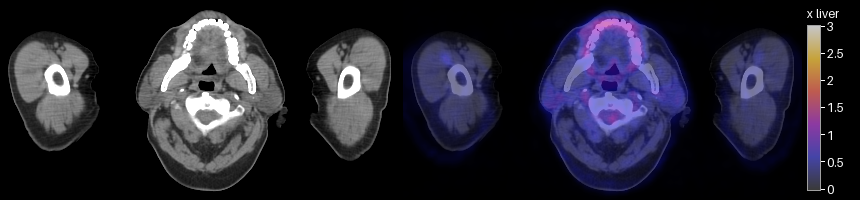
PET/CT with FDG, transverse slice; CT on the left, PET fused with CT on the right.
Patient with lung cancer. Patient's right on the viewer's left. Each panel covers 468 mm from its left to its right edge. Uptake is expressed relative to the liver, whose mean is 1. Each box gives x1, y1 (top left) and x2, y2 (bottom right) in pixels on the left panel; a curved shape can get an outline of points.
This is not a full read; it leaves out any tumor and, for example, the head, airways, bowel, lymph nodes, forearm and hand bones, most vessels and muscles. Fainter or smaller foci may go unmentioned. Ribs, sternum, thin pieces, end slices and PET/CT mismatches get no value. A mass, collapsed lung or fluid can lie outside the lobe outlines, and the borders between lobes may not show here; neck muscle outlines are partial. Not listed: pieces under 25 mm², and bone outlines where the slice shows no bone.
Level of the upper cervical spine.
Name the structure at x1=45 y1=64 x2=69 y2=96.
Right humerus, about 0.3 x liver.
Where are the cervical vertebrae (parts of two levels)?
At x1=188 y1=94 x2=216 y2=114 and x1=186 y1=98 x2=190 y2=107 and outline 222,99 228,102 229,113 239,105 243,108 243,112 209,128 208,125 225,117 218,111 217,107 217,101 and x1=196 y1=122 x2=202 y2=128 and x1=201 y1=126 x2=208 y2=132.
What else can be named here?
Left humerus: x1=338 y1=66 x2=359 y2=99; about 0.3 x liver